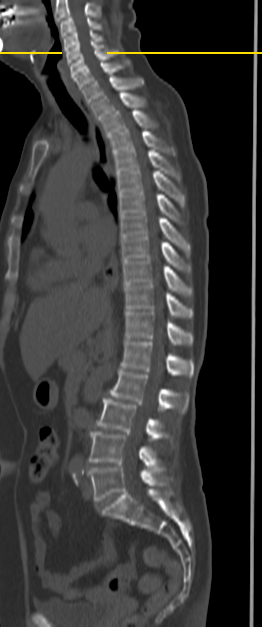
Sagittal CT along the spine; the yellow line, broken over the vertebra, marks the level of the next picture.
The line runs through the body of C5.
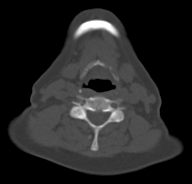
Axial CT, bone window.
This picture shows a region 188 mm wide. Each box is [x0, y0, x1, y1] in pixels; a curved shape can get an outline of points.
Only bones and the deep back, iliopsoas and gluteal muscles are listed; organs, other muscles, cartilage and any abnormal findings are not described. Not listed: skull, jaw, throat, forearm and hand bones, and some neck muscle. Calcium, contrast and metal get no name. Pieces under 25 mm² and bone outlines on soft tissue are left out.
Labeled structures:
- C5 vertebra: [72, 95, 124, 123]
- Part of C6: outline 77,106 84,109 85,117 94,126 105,124 98,130 96,135 98,149 91,149 95,132 89,122 84,118 72,117 71,115 72,107
- Left deep back muscles (part): [103, 136, 118, 149]
- Right deep back muscles (part): [68, 133, 82, 145]